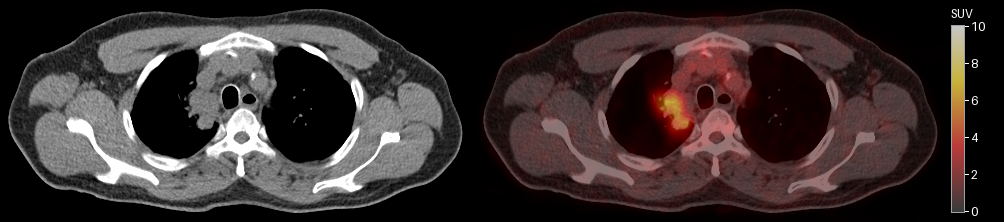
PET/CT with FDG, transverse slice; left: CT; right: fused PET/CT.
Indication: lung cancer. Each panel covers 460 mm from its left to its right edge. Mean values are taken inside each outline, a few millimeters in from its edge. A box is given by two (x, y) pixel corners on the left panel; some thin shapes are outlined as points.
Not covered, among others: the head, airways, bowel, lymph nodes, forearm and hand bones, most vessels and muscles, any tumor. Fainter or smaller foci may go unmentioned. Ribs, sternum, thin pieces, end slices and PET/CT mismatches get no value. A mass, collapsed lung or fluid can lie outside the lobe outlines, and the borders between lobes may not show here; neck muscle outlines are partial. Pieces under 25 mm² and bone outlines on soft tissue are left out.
The slice passes through the chest.
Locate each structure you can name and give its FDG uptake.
| Structure | Location | Uptake |
|---|---|---|
| upper lobe of the left lung | (263, 48)-(354, 161) | mean SUV 0.5 |
| upper lobe of the right lung | (132, 52)-(208, 158) | mean SUV 0.5 |
| left paraspinal muscles | (246, 154)-(277, 181) | mean SUV 0.9 |
| right paraspinal muscles | (200, 152)-(234, 181) | mean SUV 0.9 |
| left scapula | outline (385, 132) (396, 132) (399, 138) (385, 143) (374, 158) (356, 173) (353, 180) (359, 188) (349, 190) (341, 186) (327, 186) (313, 190) (318, 182) (343, 176) (370, 159) | mean SUV 0.9 |
| right scapula | outline (70, 118) (85, 120) (105, 153) (150, 171) (157, 182) (127, 173) (114, 182) (99, 179) (98, 176) (106, 173) (109, 167) (85, 135) (68, 128) | mean SUV 0.7 |
| sternum | (211, 32)-(268, 55) | - |
| vertebrae (parts of two levels) | (208, 109)-(274, 158) and (237, 157)-(244, 174) | mean SUV 1.8 |
| right ribs | (137, 55)-(164, 87) and (125, 112)-(133, 139) and (215, 126)-(223, 140) and (145, 155)-(185, 170) | - |
| left ribs | (302, 45)-(327, 61) and (352, 80)-(362, 108) and (260, 128)-(265, 139) and outline (355, 129) (358, 129) (358, 134) (344, 156) (334, 164) (325, 167) | - |
A focus of increased uptake lies in the right lung field, in or next to the upper lobe of the right lung, at (179, 91)-(217, 133); SUV up to 6.8 here.